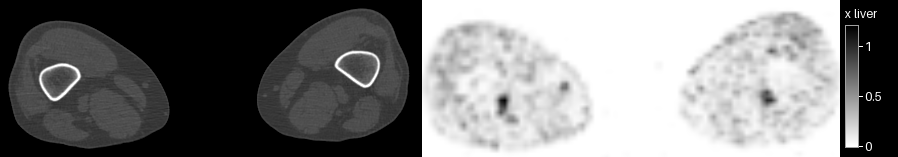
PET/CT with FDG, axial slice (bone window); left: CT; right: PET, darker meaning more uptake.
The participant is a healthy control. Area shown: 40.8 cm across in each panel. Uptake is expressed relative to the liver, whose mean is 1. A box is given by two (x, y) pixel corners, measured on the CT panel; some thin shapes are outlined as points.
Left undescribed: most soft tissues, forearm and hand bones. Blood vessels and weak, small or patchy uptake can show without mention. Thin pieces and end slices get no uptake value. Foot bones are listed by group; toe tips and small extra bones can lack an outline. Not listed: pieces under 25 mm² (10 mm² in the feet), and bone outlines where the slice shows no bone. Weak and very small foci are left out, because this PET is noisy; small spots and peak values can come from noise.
Thigh level.
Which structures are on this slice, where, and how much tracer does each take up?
The left femur is at (334, 50)-(380, 87), about 0.1 x liver. The right femur is at (38, 62)-(81, 101), about 0.1 x liver.